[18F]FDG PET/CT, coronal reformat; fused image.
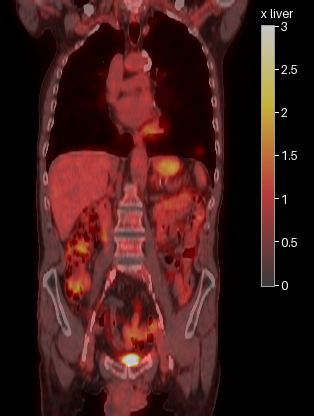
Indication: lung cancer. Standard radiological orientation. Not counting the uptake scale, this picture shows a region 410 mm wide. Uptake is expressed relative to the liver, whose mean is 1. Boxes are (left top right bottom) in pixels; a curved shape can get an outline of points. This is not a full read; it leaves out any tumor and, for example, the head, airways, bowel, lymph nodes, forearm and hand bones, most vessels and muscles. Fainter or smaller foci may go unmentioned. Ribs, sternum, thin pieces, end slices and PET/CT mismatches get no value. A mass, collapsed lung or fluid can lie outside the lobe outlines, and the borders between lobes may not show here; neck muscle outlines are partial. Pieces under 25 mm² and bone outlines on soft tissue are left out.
The plane lies in the middle of the trunk.
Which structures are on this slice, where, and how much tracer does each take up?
Structures:
Left adrenal gland: (150 172 158 187)
Urinary bladder: (119 357 138 362)
Liver: (49 150 111 240); mean uptake on this slice 1.0 times the whole liver's mean
Left lower lobe: (147 113 215 177); mean uptake 0.2 times the liver's
Right lower lobe: (46 116 132 168); mean uptake 0.2 times the liver's
Right middle lobe: (51 91 108 133); mean uptake 0.2 times the liver's
Left upper lobe: (144 13 212 124); mean uptake 0.2 times the liver's
Right upper lobe: (57 25 122 96); mean uptake 0.2 times the liver's
Pancreas: (166 181 179 190)
Spleen: (194 163 206 187); mean uptake 0.8 times the liver's
Stomach: (153 156 179 174); mean uptake 1.6 times the liver's
Myocardium: (150 125 160 133)
Left atrium: (117 94 150 124); mean uptake 0.8 times the liver's
Aorta: (131 144 146 180) and (125 56 146 71); mean uptake 0.9 times the liver's
Left iliac artery: (142 266 151 290)
Left external iliac artery: (158 316 164 334)
Left femoral artery: (169 357 173 368)
Right external iliac or femoral artery: outline 93,313 94,318 86,344 85,362 84,365 81,365 87,325 91,321
Right iliac artery: (106 269 114 287)
Left external iliac or femoral vein: (156 328 167 371); mean uptake 0.9 times the liver's
Left iliac vein: (134 272 141 277)
Right external iliac or femoral vein: (86 335 94 368)
Right common iliac vein: (113 263 115 268)
Inferior vena cava: (109 156 118 180) and (117 125 121 133)
Pulmonary artery: (121 75 148 90); mean uptake 0.9 times the liver's
Left gluteus medius: (209 300 212 324)
Right gluteus medius: (42 303 45 318)
Left gluteus minimus: (199 303 208 334)
Right gluteus minimus: (48 297 55 331)
Left iliopsoas: outline 150,235 160,272 161,287 168,300 171,312 177,316 183,307 189,306 196,294 195,302 183,328 184,337 187,341 190,341 193,347 193,359 189,365 180,365 167,343 167,316 148,265 146,241; mean uptake 0.5 times the liver's
Right iliopsoas: (59 297 83 362); mean uptake 0.3 times the liver's
Right psoas: (94 235 110 287)
Left ilium: outline 203,269 207,269 210,272 214,278 214,284 202,300 193,334 190,337 185,337 187,322 200,293; mean uptake 0.3 times the liver's
Left pubic bone: (128 353 151 377); mean uptake 0.7 times the liver's
Right ilium: outline 50,269 55,269 58,299 69,325 70,334 64,334 62,331 52,297 43,284 44,275; mean uptake 0.2 times the liver's
Right pubic bone: (104 357 126 377); mean uptake 0.5 times the liver's
Left clavicle: (175 0 182 8)
Right clavicle: (84 6 92 15)
Left humerus: (216 0 233 5)
Vertebrae (parts of five levels): (124 0 141 8) and (120 188 141 205) and (114 213 144 230) and (114 238 143 255) and (125 266 140 271); mean uptake 0.9 times the liver's
Right ribs: (89 25 97 37) and (75 41 82 49) and (62 56 66 65) and (56 72 61 77) and (54 84 57 93) and (51 100 55 112) and (48 119 53 130) and (43 144 47 155) and (43 172 47 184) and (45 197 48 209)
Left ribs: (167 13 179 21) and (189 28 197 37) and (202 47 207 52) and (207 63 212 68) and (209 81 213 87) and (211 97 215 105) and (213 119 218 130) and (215 141 219 155) and (214 169 218 180) and (208 197 213 209)